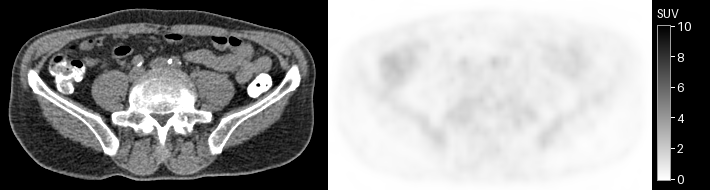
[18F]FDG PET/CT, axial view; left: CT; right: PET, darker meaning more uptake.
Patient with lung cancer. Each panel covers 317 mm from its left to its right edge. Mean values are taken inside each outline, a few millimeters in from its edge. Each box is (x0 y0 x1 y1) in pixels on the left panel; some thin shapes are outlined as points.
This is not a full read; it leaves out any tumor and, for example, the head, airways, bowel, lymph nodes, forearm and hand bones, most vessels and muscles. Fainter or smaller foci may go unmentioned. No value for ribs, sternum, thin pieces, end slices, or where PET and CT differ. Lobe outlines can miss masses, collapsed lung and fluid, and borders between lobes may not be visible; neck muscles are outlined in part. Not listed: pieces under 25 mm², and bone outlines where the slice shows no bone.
Lower abdomen, at the iliac crests.
Left iliac artery at (168 57 181 66). Right iliac artery at (131 55 143 66). Left iliac vein: (150 57 173 70). The right common iliac vein is at (128 67 141 80). Left deep back muscles, (170 137 207 171), SUVmean about 0.6. The right deep back muscles are at (121 135 158 171), SUVmean about 0.7. Left gluteus medius, outline 285,97 287,105 280,119 250,139 238,145 228,145 231,135 242,123, SUVmean about 0.5. Right gluteus medius outline 37,97 81,121 97,140 97,147 87,147 57,130 39,110: SUVmean about 0.5. The left psoas is at (194 71 232 106), SUVmean about 0.8. Right psoas, (91 71 127 108), SUVmean about 0.6. Left ilium outline 293,64 297,64 300,74 294,90 238,123 224,141 220,153 211,153 208,137 222,118 244,111 272,94: SUVmean about 1.2. Right ilium, outline 30,69 51,92 82,111 100,117 118,140 115,154 105,153 101,141 86,123 36,93 28,83, SUVmean about 1.2. The vertebrae (parts of two levels) are at (113 83 210 142) and (144 126 152 131) and (174 126 183 131), SUVmean about 1.4.